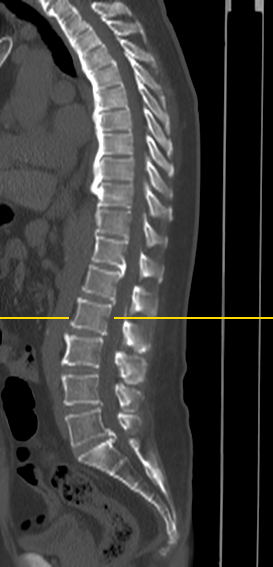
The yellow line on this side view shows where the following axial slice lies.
Level: L2.
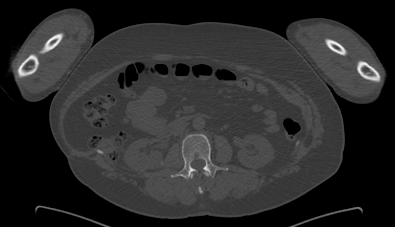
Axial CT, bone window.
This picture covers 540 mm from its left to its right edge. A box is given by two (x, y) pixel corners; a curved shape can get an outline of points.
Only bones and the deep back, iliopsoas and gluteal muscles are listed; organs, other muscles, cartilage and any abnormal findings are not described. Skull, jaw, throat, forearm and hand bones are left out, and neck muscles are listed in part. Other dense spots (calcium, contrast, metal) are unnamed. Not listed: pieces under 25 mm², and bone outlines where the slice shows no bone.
Part of L1: (199, 187)-(201, 192). L2 vertebra: outline (193, 134) (204, 135) (207, 138) (211, 148) (209, 159) (217, 167) (227, 168) (226, 170) (216, 170) (213, 177) (203, 169) (206, 161) (197, 157) (190, 162) (190, 166) (195, 170) (190, 173) (189, 177) (185, 178) (182, 175) (171, 177) (184, 167) (182, 142) (188, 135). The left deep back muscles are at (206, 171)-(254, 198). Right deep back muscles: (148, 179)-(196, 203). Left psoas at (215, 136)-(230, 161). Right psoas at (165, 144)-(180, 167).